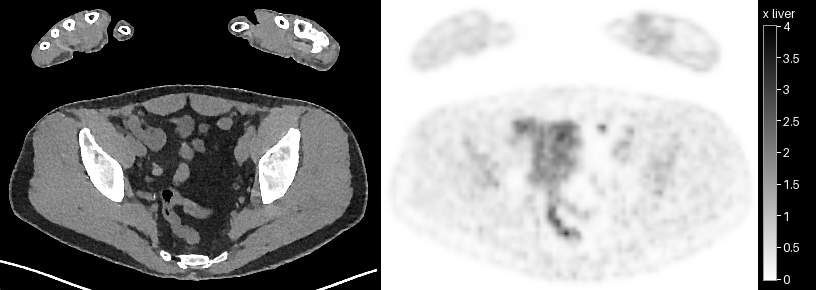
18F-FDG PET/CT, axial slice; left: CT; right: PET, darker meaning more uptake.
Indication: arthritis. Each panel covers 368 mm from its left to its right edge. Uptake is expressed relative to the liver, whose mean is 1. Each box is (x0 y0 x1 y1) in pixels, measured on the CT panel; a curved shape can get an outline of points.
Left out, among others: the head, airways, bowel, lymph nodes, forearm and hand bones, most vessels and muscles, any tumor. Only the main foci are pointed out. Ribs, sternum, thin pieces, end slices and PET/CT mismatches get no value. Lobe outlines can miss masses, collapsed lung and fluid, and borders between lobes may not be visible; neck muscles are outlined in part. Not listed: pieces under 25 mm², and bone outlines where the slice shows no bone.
The slice passes through the pelvis.
Outlined structures:
Left external iliac artery: (242 125 255 138)
Left external iliac vein: (234 137 248 161)
Right external iliac vein: (134 142 145 156)
Left gluteus maximus: outline 345,176 347,200 335,217 268,250 255,260 245,264 232,263 234,253 252,234 315,204; mean uptake 0.3 times the liver's
Right gluteus maximus: outline 35,194 135,231 158,254 159,263 143,263 121,247 52,220 35,203; mean uptake 0.3 times the liver's
Left gluteus medius: (286 116 345 210); mean uptake 0.4 times the liver's
Right gluteus medius: (34 125 79 203); mean uptake 0.4 times the liver's
Left gluteus minimus: (289 124 313 195); mean uptake 0.4 times the liver's
Right gluteus minimus: outline 66,122 74,128 79,164 98,193 75,183 63,164 60,136; mean uptake 0.5 times the liver's
Left iliopsoas: (248 108 295 156); mean uptake 0.4 times the liver's
Right iliopsoas: (83 113 135 163); mean uptake 0.4 times the liver's
Left ilium: (258 127 300 203); mean uptake 0.7 times the liver's
Right ilium: (78 129 123 201); mean uptake 0.8 times the liver's
Sacrum: (177 253 226 268) and (161 252 171 260)
There is increased uptake outside the named organs at (173 125 190 143) (peak uptake 2.8 times the liver's mean).